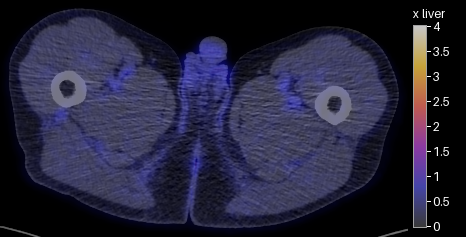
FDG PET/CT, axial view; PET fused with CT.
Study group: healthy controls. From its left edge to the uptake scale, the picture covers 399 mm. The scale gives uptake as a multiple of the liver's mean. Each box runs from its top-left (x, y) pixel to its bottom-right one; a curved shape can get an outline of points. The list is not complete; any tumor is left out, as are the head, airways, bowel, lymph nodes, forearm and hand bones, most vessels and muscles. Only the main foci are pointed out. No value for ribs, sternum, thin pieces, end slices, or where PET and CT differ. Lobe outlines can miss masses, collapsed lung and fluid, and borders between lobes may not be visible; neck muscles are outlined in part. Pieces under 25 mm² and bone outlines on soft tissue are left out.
Level of the upper thighs, below the pelvic bones.
Left gluteus maximus, (232, 139) to (350, 214), mean uptake 0.3 times the liver's. Right gluteus maximus (46, 125) to (150, 204): mean uptake 0.3 times the liver's. The left femur is at (315, 85) to (351, 124), mean uptake 0.2 times the liver's. Right femur, (51, 70) to (86, 107), mean uptake 0.2 times the liver's.